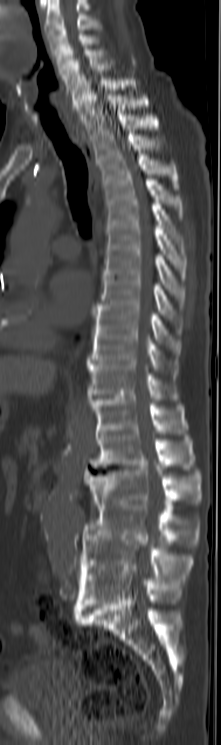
CT, side view through the middle of the spine, bone window.
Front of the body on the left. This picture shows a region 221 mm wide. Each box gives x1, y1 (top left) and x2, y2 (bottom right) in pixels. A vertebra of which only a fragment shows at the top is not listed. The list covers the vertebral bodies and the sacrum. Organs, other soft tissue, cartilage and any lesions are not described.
Vertebral levels from the top down:
- C2: x1=44 y1=0 x2=64 y2=34 (cut by the top edge)
- C3: x1=49 y1=30 x2=68 y2=54
- C4: x1=57 y1=50 x2=73 y2=69
- C5: x1=64 y1=68 x2=82 y2=86
- C6: x1=72 y1=84 x2=90 y2=101
- C7: x1=77 y1=99 x2=101 y2=116
- T1: x1=85 y1=115 x2=105 y2=134
- T2: x1=94 y1=135 x2=116 y2=159
- T3: x1=99 y1=158 x2=126 y2=179
- T4: x1=105 y1=180 x2=133 y2=204
- T5: x1=109 y1=204 x2=138 y2=224
- T6: x1=107 y1=225 x2=139 y2=249
- T7: x1=105 y1=254 x2=140 y2=274
- T8: x1=104 y1=280 x2=140 y2=304
- T9: x1=96 y1=305 x2=138 y2=331
- T10: x1=94 y1=335 x2=137 y2=364
- T11: x1=90 y1=365 x2=133 y2=394
- T12: x1=94 y1=400 x2=136 y2=429
- L1: x1=99 y1=435 x2=143 y2=464
- L2: x1=99 y1=470 x2=148 y2=504
- L3: x1=97 y1=505 x2=144 y2=534
- L4: x1=82 y1=535 x2=145 y2=565
- L5: x1=78 y1=570 x2=130 y2=604
- Sacrum and coccyx: x1=83 y1=600 x2=183 y2=734